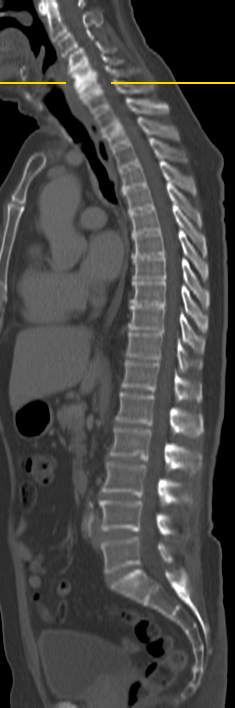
Sagittal CT along the spine; the yellow line, broken over the vertebra, marks the level of the next picture.
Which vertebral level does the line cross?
The line crosses the C6 vertebral body.
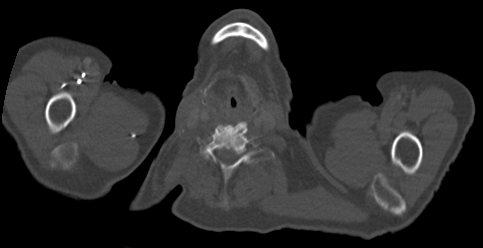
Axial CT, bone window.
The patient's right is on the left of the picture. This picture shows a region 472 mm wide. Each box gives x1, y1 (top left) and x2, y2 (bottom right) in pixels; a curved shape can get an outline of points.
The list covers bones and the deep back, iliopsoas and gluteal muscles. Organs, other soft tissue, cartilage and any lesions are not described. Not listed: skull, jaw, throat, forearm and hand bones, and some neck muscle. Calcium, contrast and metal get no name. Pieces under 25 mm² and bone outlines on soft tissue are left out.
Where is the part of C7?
Outline 260,149 267,149 262,153 260,160 238,163 230,177 224,180 221,164 231,166 246,153.
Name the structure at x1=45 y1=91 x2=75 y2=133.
Right humerus.
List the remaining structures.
Left humerus: x1=391 y1=130 x2=422 y2=175
Left scapula: x1=372 y1=174 x2=404 y2=215
Right scapula: x1=50 y1=144 x2=76 y2=168
C6 vertebra: x1=197 y1=123 x2=250 y2=157
Left deep back muscles (part): x1=234 y1=170 x2=265 y2=202
Right deep back muscles (part): x1=189 y1=164 x2=216 y2=196